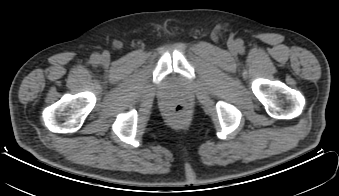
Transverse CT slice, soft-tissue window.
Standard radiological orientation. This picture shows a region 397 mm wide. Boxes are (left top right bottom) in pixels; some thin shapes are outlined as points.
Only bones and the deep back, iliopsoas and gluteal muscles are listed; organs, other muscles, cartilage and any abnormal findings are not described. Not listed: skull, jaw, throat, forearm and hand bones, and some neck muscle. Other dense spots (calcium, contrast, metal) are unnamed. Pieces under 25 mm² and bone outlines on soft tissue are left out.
Pelvic level.
| Structure | Location |
|---|---|
| left ischium | (216 101 240 139) |
| left pubic body | (173 50 194 79) |
| right ischium | (112 110 138 146) |
| right pubic body | (153 52 171 83) |
| left femur | (252 78 304 118) |
| right femur | (43 91 96 132) |
| left gluteus maximus | (201 122 307 165) |
| right gluteus maximus | (46 136 168 172) |
| left iliopsoas | (248 48 275 75) |
| right iliopsoas | (67 65 91 88) |